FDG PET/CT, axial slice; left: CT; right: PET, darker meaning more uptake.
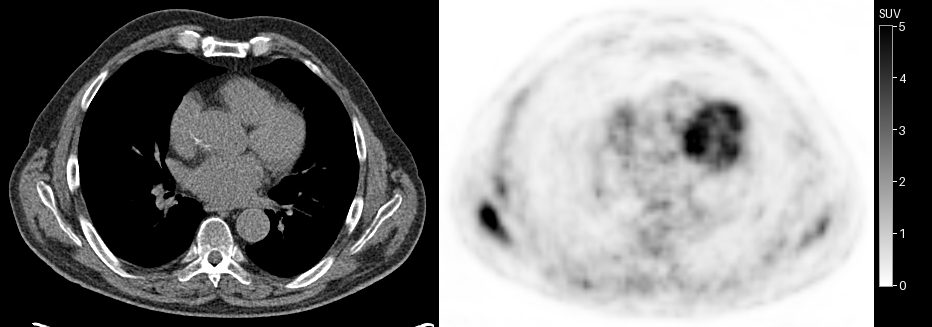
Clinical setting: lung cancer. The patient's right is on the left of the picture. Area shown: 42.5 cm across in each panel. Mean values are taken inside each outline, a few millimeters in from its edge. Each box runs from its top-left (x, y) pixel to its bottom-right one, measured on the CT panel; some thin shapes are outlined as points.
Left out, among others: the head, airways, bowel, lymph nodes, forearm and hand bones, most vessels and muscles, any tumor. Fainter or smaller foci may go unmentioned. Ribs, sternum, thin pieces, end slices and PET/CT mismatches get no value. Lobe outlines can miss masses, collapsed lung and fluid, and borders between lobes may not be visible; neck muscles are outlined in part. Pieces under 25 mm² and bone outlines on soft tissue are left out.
The slice passes through the chest.
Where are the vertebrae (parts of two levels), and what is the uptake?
At (177, 217) to (250, 284) and (208, 274) to (219, 286); SUVmean 1.6.
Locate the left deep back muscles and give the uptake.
At (221, 276) to (263, 298); SUVmean 1.1.
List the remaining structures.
Sternum: (205, 40) to (245, 56)
Left atrium: (190, 154) to (263, 202); SUVmean 1.2
Right lower lobe: (81, 174) to (205, 267); SUVmean 0.6
Left ventricle: (270, 122) to (289, 148)
Right ventricle: (216, 77) to (275, 124); SUVmean 1.2
Aorta: (193, 111) to (241, 150) and (236, 208) to (269, 242); SUVmean 1.4
Left lower lobe: (247, 186) to (354, 276); SUVmean 0.6
Right atrium: (169, 94) to (200, 150); SUVmean 2.0
Myocardium: (249, 103) to (308, 171); SUVmean 4.0
Right upper lobe: outline (145, 52) (180, 56) (141, 76) (104, 87) (125, 63)
Right deep back muscles: (161, 276) to (211, 298); SUVmean 1.5
Right ribs: (81, 72) to (104, 108) and (67, 159) to (78, 190) and outline (82, 220) (91, 225) (121, 270) (135, 278) (119, 275) (102, 261) (85, 236) and (184, 246) to (195, 262)
Left upper lobe: (253, 58) to (357, 193); SUVmean 0.5
Left scapula: outline (395, 196) (400, 198) (396, 209) (354, 251) (352, 248) (372, 227) (380, 208); SUVmean 1.2
Right scapula: outline (39, 183) (50, 188) (61, 222) (80, 244) (60, 226) (53, 211) (42, 201) (37, 190)
Right middle lobe: (78, 55) to (225, 181); SUVmean 0.5
Left ribs: (304, 60) to (320, 74) and (353, 120) to (365, 161) and (346, 199) to (362, 233) and (234, 249) to (242, 261) and outline (327, 259) (331, 259) (328, 268) (314, 281) (300, 287) (286, 287) (288, 283)
A focus of increased uptake lies in the chest, right of the midline, next to the right scapula, at (39, 204) to (68, 240); peak above SUV 5, the top of the scale. A focus of increased uptake lies in the chest, right of the midline, next to a right rib, at (59, 183) to (65, 195); peak SUV 3.5 in this picture. Focal uptake in the chest, left of the midline, next to the left scapula, at (379, 222) to (385, 232): peak SUV 3.4 in this picture.